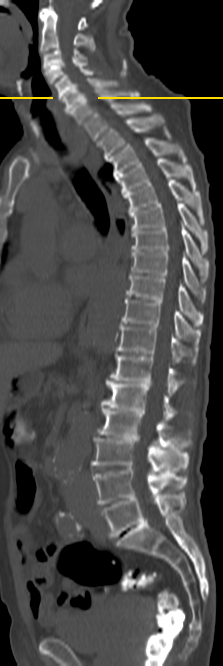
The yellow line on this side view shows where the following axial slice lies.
The line crosses the C6 vertebral body.
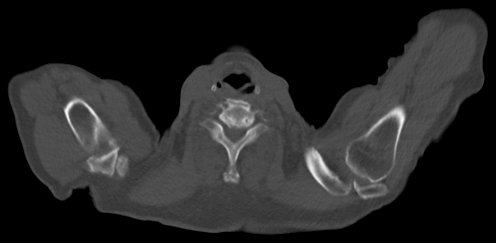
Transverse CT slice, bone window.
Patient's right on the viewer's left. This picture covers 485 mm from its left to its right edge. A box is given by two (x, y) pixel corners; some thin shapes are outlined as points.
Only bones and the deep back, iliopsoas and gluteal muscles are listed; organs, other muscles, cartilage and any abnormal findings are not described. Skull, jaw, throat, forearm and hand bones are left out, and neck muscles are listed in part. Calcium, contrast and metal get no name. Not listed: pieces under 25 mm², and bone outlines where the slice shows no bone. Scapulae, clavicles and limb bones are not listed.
On this slice:
- Part of C5: (233, 100)-(244, 102)
- C6 vertebra: (217, 98)-(261, 127)
- Part of C7: outline (207, 118) (220, 123) (224, 134) (233, 143) (257, 123) (269, 128) (245, 143) (236, 155) (233, 164) (238, 174) (236, 182) (224, 179) (230, 165) (228, 152) (224, 144) (214, 139) (202, 125) and (242, 121)-(252, 127)
- Left deep back muscles (part): (241, 148)-(266, 182)
- Right deep back muscles (part): (196, 143)-(223, 177)